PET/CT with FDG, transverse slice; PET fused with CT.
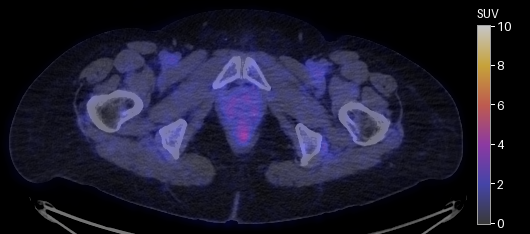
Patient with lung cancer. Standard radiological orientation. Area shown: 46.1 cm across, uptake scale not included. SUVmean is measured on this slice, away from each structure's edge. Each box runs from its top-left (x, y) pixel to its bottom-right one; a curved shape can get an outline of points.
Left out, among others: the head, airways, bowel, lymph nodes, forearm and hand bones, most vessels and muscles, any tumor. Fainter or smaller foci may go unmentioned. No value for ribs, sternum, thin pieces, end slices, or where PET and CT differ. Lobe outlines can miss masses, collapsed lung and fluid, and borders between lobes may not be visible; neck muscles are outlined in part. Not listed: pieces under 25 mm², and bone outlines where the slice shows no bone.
Pelvic level.
The left gluteus maximus is at (268, 146) to (389, 185), mean SUV 0.7. The right gluteus maximus is at (89, 131) to (213, 184), mean SUV 0.7. Left iliopsoas muscle, (331, 77) to (355, 101), mean SUV 1.1. The right iliopsoas muscle is at (128, 68) to (154, 91), mean SUV 0.8. Left ischium (296, 123) to (321, 165): mean SUV 1.2. The left pubis is at (243, 56) to (269, 91), mean SUV 1.6. Right ischium, (159, 119) to (186, 158), mean SUV 1.4. Right pubis, (213, 56) to (240, 88), mean SUV 1.4. Left femur, (338, 102) to (389, 145), mean SUV 0.8. Right femur, (87, 90) to (143, 131), mean SUV 0.6.